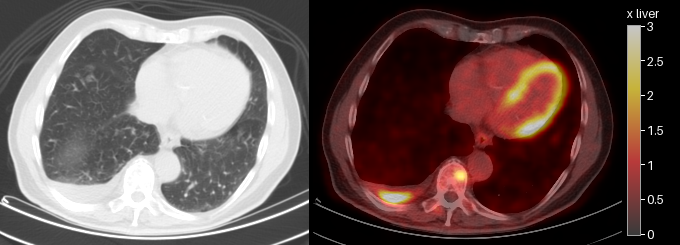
18F-FDG PET/CT, axial slice (lung window); CT on the left, PET fused with CT on the right.
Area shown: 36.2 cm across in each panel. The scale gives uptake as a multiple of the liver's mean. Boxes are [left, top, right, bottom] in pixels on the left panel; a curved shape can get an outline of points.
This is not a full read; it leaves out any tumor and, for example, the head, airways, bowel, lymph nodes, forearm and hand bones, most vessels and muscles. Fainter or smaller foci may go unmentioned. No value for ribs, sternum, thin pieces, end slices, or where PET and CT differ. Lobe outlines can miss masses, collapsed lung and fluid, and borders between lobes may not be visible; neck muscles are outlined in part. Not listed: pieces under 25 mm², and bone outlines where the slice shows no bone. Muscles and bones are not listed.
Thoracic level.
Lower lobe of the left lung [161, 118, 266, 213]: about 0.4 x liver. Lower lobe of the right lung [39, 68, 160, 185]: about 0.3 x liver. Middle lobe of the right lung, [62, 29, 163, 87], about 0.2 x liver. Upper lobe of the left lung at outline 222,34 247,45 261,65 266,83 266,120 256,117 242,119 254,101 258,81 247,62 216,42 207,42 208,39. The heart muscle is at outline 225,59 239,62 247,72 249,90 246,100 237,117 227,127 208,136 195,135 189,127 210,128 229,115 243,89 242,75 235,66 222,65 200,90 183,97 181,109 179,98 183,89 209,66, about 1.1 x liver. Left atrium: [180, 117, 187, 125]. The right atrium is at [135, 63, 174, 120], about 0.8 x liver. Left ventricle [182, 65, 242, 128]: about 1.2 x liver. Right ventricle, [156, 48, 221, 88], about 0.8 x liver. Aorta [155, 151, 180, 181]: about 0.8 x liver. IVC at [136, 107, 165, 123].
There is a focus of increased uptake in the chest, right of the midline, next to a right rib (peak above the display maximum of 3 x liver), at [65, 190, 99, 204].